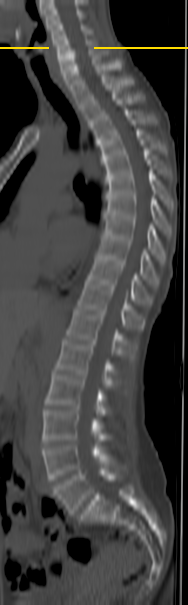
The yellow line on this side view shows where the following axial slice lies.
The line crosses the C5 vertebral body.
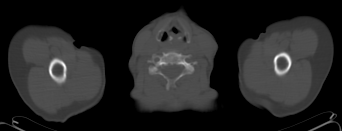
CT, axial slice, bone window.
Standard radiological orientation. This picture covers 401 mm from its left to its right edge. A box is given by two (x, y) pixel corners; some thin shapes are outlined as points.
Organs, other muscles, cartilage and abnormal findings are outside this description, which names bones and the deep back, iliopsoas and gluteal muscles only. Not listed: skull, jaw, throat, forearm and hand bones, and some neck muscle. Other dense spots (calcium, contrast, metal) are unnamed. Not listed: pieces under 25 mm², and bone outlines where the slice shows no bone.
[{"structure": "C5 vertebra", "location": "outline (169, 52) (190, 55) (184, 60) (187, 63) (196, 63) (192, 65) (191, 73) (182, 75) (174, 82) (174, 86) (167, 89) (167, 80) (162, 75) (149, 72) (149, 68) (156, 65) (148, 60) (153, 55) (161, 56)"}, {"structure": "left humerus", "location": "(273, 51)-(291, 76)"}, {"structure": "right humerus", "location": "(48, 57)-(66, 83)"}]